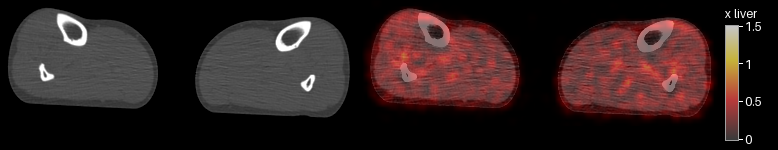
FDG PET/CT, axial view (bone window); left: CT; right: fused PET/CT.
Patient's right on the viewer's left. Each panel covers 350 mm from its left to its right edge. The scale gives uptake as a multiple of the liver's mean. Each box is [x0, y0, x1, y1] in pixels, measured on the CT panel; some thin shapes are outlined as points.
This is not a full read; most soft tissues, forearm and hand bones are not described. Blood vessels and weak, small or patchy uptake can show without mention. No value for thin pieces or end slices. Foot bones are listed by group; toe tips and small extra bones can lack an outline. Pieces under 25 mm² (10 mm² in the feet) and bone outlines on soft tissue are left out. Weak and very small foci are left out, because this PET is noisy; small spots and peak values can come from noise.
The slice passes through the lower legs.
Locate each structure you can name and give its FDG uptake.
Left fibula at [300, 74, 315, 91]. Right fibula at [38, 63, 54, 81]. Left tibia [275, 20, 311, 52]: mean uptake 0.1 times the liver's. Right tibia [56, 13, 87, 47]: mean uptake 0.1 times the liver's.